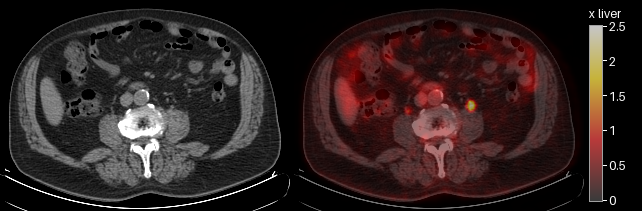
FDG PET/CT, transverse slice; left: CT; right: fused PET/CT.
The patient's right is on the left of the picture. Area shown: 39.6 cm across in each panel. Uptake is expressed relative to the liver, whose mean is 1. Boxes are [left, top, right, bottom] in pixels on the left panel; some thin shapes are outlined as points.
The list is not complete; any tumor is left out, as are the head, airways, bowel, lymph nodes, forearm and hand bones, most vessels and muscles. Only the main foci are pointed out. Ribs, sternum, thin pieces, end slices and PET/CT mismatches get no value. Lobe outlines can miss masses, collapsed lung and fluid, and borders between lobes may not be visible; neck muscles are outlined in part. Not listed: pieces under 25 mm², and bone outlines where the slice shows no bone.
Abdomen.
| Structure | Location | Uptake |
|---|---|---|
| liver | [40, 77, 62, 125] | - |
| aorta | [135, 90, 148, 104] | mean uptake 0.7 times the liver's |
| inferior vena cava | [120, 92, 133, 105] | - |
| left deep back muscles | [151, 149, 190, 181] | mean uptake 0.3 times the liver's |
| right deep back muscles | [99, 155, 142, 183] | mean uptake 0.3 times the liver's |
| left psoas | [164, 110, 187, 141] | mean uptake 0.2 times the liver's |
| right psoas | [100, 116, 120, 147] | mean uptake 0.2 times the liver's |
| vertebrae (parts of two levels) | [119, 118, 158, 138] and [152, 139, 158, 149] and outline 148,144 152,144 154,149 148,155 148,170 150,175 146,177 143,159 139,153 134,151 133,147 139,146 143,150 | - |
There is also increased uptake at [175, 102, 179, 108] (peak uptake 2.3 times the liver's mean), outside the named organs.